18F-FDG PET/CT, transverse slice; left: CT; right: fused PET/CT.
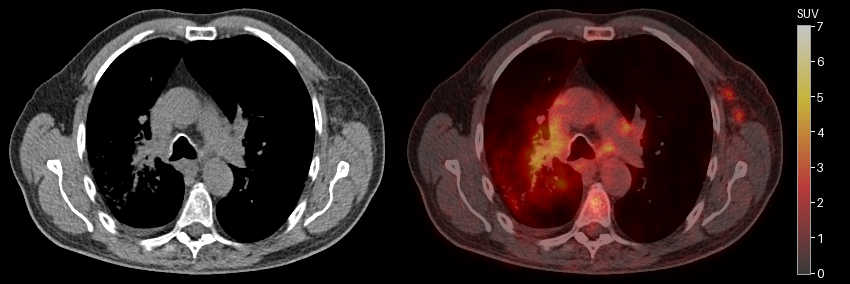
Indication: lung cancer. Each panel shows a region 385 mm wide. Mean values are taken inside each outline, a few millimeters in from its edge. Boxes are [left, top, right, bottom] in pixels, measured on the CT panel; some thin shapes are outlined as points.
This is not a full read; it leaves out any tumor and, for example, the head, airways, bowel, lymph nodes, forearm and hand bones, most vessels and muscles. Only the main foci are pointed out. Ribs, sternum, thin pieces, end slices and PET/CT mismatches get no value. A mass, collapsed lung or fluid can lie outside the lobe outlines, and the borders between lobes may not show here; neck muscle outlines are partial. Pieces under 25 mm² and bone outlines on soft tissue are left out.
Chest.
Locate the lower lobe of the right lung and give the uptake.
At [119, 176, 184, 227]; mean SUV 1.0.
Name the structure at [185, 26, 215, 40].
Sternum.
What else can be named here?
Right scapula: outline 50,160 59,161 62,170 62,189 71,205 89,222 91,230 64,199 59,186 59,178 47,165
Upper lobe of the left lung: [183, 35, 313, 180]; mean SUV 0.4
Vertebrae (parts of two levels): [180, 184, 211, 226] and [178, 233, 188, 239] and [201, 235, 211, 239] and [177, 236, 214, 255]; mean SUV 2.5
Right paraspinal muscles: [156, 244, 190, 263]; mean SUV 0.7
Lower lobe of the left lung: [217, 167, 302, 240]; mean SUV 0.4
Left scapula: outline 341,161 347,163 348,170 346,175 334,183 330,204 306,224 308,218 322,210 327,204 330,197 330,184
Right ribs: [94, 36, 137, 84] and [79, 124, 84, 158] and [85, 178, 94, 200] and [100, 213, 114, 232] and [143, 223, 179, 249]
Upper lobe of the right lung: [86, 39, 182, 218] and [165, 164, 181, 177] and [140, 180, 148, 189] and [144, 168, 152, 174]; mean SUV 0.8
Left ribs: [261, 32, 295, 64] and [313, 99, 321, 134] and [309, 158, 318, 180] and [286, 202, 304, 231] and [211, 228, 230, 244]
Left paraspinal muscles: [200, 245, 235, 263]; mean SUV 0.7
Pulmonary artery: [202, 107, 238, 160]; mean SUV 1.5
Aorta: [166, 87, 201, 124] and [202, 159, 233, 195]; mean SUV 1.6
An area of increased uptake lies in the chest, right of the midline, next to the upper lobe of the right lung, covering [127, 116, 171, 183]; SUV up to 4.2 here. A focus of increased uptake lies in the chest, near the midline, next to the pulmonary artery, at [202, 145, 209, 153]; SUV up to 3.7 here. Focal uptake in the chest, left of the midline, next to the pulmonary artery, at [226, 122, 233, 131]: SUV up to 3.6 here. Focal uptake in the right lung field, in or next to the lower lobe of the right lung, at [152, 178, 168, 189]: SUV up to 3.6 here. Focal uptake in the chest, right of the midline, next to the upper lobe of the right lung and the aorta, at [156, 100, 161, 106]: SUV up to 3.3 here.